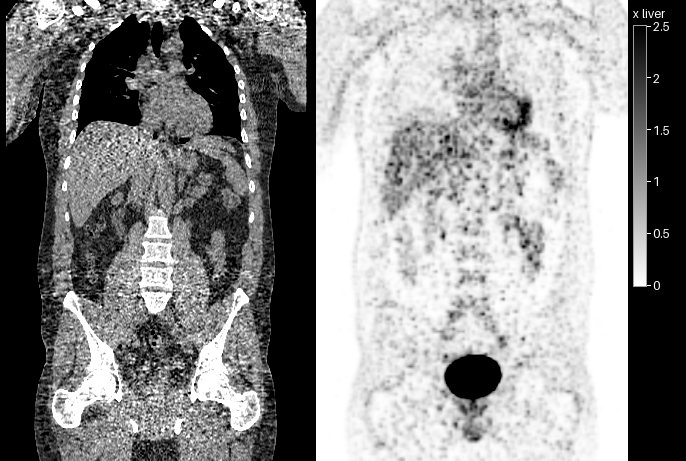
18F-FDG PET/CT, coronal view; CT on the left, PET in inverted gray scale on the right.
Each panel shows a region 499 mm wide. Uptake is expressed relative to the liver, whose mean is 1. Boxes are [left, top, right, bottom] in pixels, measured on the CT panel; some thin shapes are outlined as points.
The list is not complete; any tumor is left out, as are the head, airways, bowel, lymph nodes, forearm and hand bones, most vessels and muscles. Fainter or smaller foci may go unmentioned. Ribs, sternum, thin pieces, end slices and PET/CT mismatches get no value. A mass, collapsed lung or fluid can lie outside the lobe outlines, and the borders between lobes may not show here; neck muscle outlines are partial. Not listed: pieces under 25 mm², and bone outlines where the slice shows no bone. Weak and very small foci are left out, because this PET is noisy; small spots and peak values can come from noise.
The plane lies in the middle of the trunk.
On this slice:
- Left adrenal gland: [178, 173, 185, 192] and [184, 189, 187, 192]
- Urinary bladder: [139, 385, 152, 393] and [159, 386, 164, 390]
- Right kidney: [112, 193, 120, 204]
- Liver: [67, 123, 140, 227] and [147, 145, 160, 167]; mean uptake on this slice 1.0 times the whole liver's mean
- Left lower lobe: [208, 126, 242, 142] and [180, 139, 188, 144]
- Right lower lobe: [76, 105, 139, 137]; mean uptake 0.5 times the liver's
- Right middle lobe: [79, 85, 137, 110]; mean uptake 0.2 times the liver's
- Left upper lobe: [180, 19, 239, 128]; mean uptake 0.3 times the liver's
- Right upper lobe: [81, 16, 148, 91]; mean uptake 0.2 times the liver's
- Pancreas: [192, 187, 206, 198]
- Spleen: outline 207,138 219,140 223,145 220,150 237,162 247,181 245,195 236,194 233,186 226,178 226,168 222,166 221,161 212,159 195,148 188,148 192,143; mean uptake 0.6 times the liver's
- Stomach: [177, 152, 198, 170]; mean uptake 0.9 times the liver's
- Myocardium: outline 190,92 201,95 207,101 212,111 213,119 205,132 193,137 183,137 176,132 176,124 183,130 196,130 203,126 205,122 204,108 200,102 195,99 185,99 186,94; mean uptake 1.9 times the liver's
- Left atrium: [150, 83, 184, 123]; mean uptake 1.0 times the liver's
- Right atrium: [143, 104, 158, 123]; mean uptake 0.8 times the liver's
- Left ventricle: [177, 100, 204, 129]; mean uptake 1.2 times the liver's
- Aorta: [157, 160, 172, 208] and [163, 42, 182, 53]; mean uptake 0.7 times the liver's
- Right iliac artery: [131, 318, 143, 327]
- Left iliac vein: outline 165,307 170,309 174,321 189,338 191,345 189,352 183,350 174,329 159,317 159,313; mean uptake 1.0 times the liver's
- Right iliac vein: [131, 300, 144, 324] and [122, 326, 132, 349]; mean uptake 0.8 times the liver's
- Inferior vena cava: [130, 119, 160, 205]; mean uptake 0.8 times the liver's
- Pulmonary artery: [145, 60, 182, 79]; mean uptake 0.8 times the liver's
- Left gluteus maximus: [233, 445, 248, 460]; mean uptake 0.2 times the liver's
- Right gluteus maximus: [63, 442, 76, 460]; mean uptake 0.2 times the liver's
- Left gluteus medius: [235, 306, 259, 384]; mean uptake 0.3 times the liver's
- Right gluteus medius: [51, 310, 74, 388]; mean uptake 0.3 times the liver's
- Left gluteus minimus: [224, 328, 242, 385]; mean uptake 0.3 times the liver's
- Right gluteus minimus: outline 73,318 79,322 84,332 88,345 88,358 86,366 79,377 63,388 63,385 73,372 77,356 77,340 72,325; mean uptake 0.3 times the liver's
- Left iliopsoas: [171, 220, 231, 346]; mean uptake 0.2 times the liver's
- Right iliopsoas: [77, 224, 142, 346]; mean uptake 0.2 times the liver's
- Left ilium and acetabulum: outline 237,288 240,288 246,294 248,303 244,303 238,310 224,338 220,363 225,367 227,374 205,375 199,382 199,391 205,399 191,401 191,383 199,363 200,351 214,337 229,317; mean uptake 0.4 times the liver's
- Left inferior pubic (ischiopubic) ramus and ischium: [172, 419, 182, 434]
- Right ilium and acetabulum: outline 68,291 73,291 81,314 93,331 111,348 114,365 121,383 119,401 112,399 113,386 106,375 90,374 88,366 91,362 91,353 84,329 73,312 63,306 63,299; mean uptake 0.4 times the liver's
- Right inferior pubic (ischiopubic) ramus: [129, 419, 137, 432]
- Left clavicle: [213, 0, 223, 8]
- Right clavicle: [83, 0, 98, 8]
- Left femur: [197, 370, 259, 431]; mean uptake 0.1 times the liver's
- Right femur: [52, 370, 114, 428]; mean uptake 0.1 times the liver's
- Left humerus: [247, 0, 279, 19]; mean uptake 0.2 times the liver's
- Right humerus: [34, 0, 64, 28]; mean uptake 0.2 times the liver's
- Left scapula: [232, 1, 238, 12]
- Right scapula: [72, 6, 82, 15] and [57, 16, 64, 24]
- Vertebrae (parts of five levels): [153, 0, 167, 5] and [144, 217, 170, 238] and [141, 241, 172, 261] and [140, 268, 171, 287] and [141, 293, 170, 312]; mean uptake 0.6 times the liver's
- Right ribs: [110, 22, 120, 30] and [89, 42, 93, 49] and [80, 63, 84, 71] and [76, 80, 81, 88] and [73, 97, 78, 104] and [72, 110, 76, 119] and [70, 130, 75, 142] and [65, 157, 69, 167] and [62, 181, 65, 191] and [65, 214, 68, 220]
- Left ribs: [200, 26, 210, 34] and [223, 47, 228, 53] and [235, 66, 238, 72] and [238, 80, 243, 88] and [240, 94, 243, 101] and [241, 110, 245, 119] and [241, 129, 246, 141] and [246, 155, 250, 167] and [249, 181, 253, 191] and [249, 214, 252, 221]
Increased uptake in or close to the urinary bladder lies at [128, 354, 184, 404]; peak over 2.5 x liver, where the scale ends. The bladder's area of uptake on PET is larger than its outline on the CT.